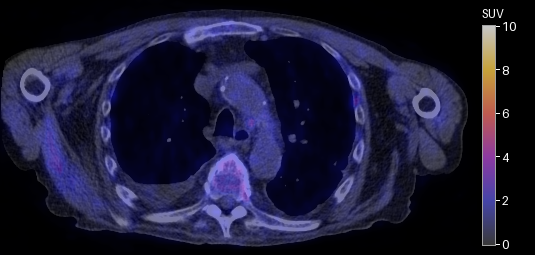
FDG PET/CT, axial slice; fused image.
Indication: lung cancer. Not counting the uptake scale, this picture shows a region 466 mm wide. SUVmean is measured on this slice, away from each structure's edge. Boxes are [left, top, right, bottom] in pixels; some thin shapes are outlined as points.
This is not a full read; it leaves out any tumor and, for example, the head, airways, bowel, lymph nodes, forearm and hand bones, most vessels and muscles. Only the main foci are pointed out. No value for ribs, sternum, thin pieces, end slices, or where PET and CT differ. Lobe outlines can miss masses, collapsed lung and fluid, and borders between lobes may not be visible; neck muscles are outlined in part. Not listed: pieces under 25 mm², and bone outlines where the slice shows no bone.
Thoracic level.
[{"structure": "left lower lobe", "location": "[268, 162, 340, 213]", "uptake": "SUVmean 0.5"}, {"structure": "right lower lobe", "location": "[129, 174, 146, 182]"}, {"structure": "left upper lobe", "location": "[246, 37, 353, 168]", "uptake": "SUVmean 0.4"}, {"structure": "right upper lobe", "location": "[111, 44, 214, 183]", "uptake": "SUVmean 0.5"}, {"structure": "aorta", "location": "[223, 73, 265, 116] and [249, 133, 280, 178]", "uptake": "SUVmean 1.4"}, {"structure": "left deep back muscles", "location": "[232, 224, 265, 240]", "uptake": "SUVmean 0.8"}, {"structure": "right deep back muscles", "location": "[188, 221, 219, 237]", "uptake": "SUVmean 1.1"}, {"structure": "left humerus", "location": "[413, 88, 439, 118]", "uptake": "SUVmean 0.9"}, {"structure": "right humerus", "location": "[20, 68, 49, 101]", "uptake": "SUVmean 0.9"}, {"structure": "right scapula", "location": "[115, 216, 127, 226]"}, {"structure": "sternum", "location": "[204, 21, 259, 36]"}, {"structure": "vertebrae (parts of three levels)", "location": "[212, 154, 247, 172] and [206, 168, 248, 200] and outline 209,205 220,211 220,218 221,216 230,218 232,211 241,208 245,210 245,213 231,221 228,235 224,235 218,219 208,212 and [246, 221, 257, 229]", "uptake": "SUVmean 2.4"}, {"structure": "right ribs", "location": "[151, 34, 166, 44] and [109, 65, 123, 81] and [103, 102, 110, 115] and [101, 127, 110, 141] and [106, 157, 116, 175] and [117, 185, 136, 207] and [147, 207, 191, 221]"}, {"structure": "left ribs", "location": "[286, 31, 299, 35] and [323, 44, 339, 56] and [348, 74, 359, 89] and [355, 107, 364, 123] and [354, 141, 362, 163] and [334, 177, 353, 203] and [258, 211, 317, 230]"}]